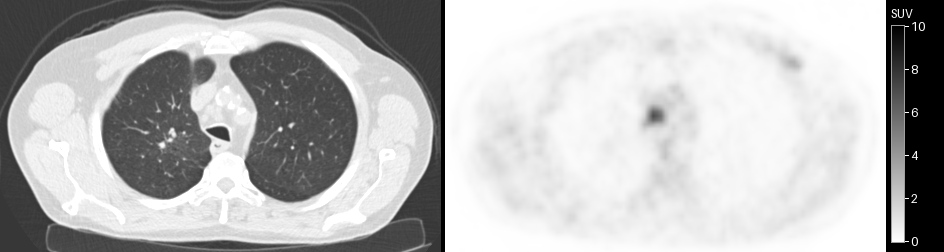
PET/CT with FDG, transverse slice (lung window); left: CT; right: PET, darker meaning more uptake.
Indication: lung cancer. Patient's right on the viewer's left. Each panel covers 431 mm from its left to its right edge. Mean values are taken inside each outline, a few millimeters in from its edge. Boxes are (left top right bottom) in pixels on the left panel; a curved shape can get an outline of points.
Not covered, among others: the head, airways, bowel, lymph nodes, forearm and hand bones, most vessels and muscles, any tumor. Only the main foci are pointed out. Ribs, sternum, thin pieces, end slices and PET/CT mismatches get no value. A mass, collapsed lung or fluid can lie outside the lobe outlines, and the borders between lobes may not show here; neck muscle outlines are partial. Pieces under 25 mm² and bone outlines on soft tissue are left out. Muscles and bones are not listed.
Thoracic level.
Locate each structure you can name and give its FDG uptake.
[{"structure": "left lower lobe", "location": "outline 249,171 266,182 311,196 293,202 272,198 252,184"}, {"structure": "left upper lobe", "location": "(231 42 357 196)", "uptake": "SUVmean 0.3"}, {"structure": "right upper lobe", "location": "(101 51 214 198)", "uptake": "SUVmean 0.4"}]
A focus of increased uptake lies in the chest, near the midline, next to the right upper lobe, at (199 105 220 125); peak SUV 6.9 in this picture.